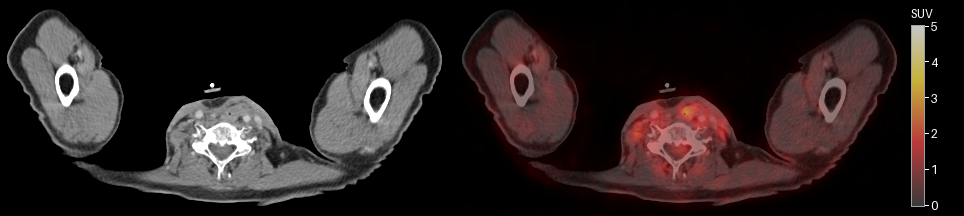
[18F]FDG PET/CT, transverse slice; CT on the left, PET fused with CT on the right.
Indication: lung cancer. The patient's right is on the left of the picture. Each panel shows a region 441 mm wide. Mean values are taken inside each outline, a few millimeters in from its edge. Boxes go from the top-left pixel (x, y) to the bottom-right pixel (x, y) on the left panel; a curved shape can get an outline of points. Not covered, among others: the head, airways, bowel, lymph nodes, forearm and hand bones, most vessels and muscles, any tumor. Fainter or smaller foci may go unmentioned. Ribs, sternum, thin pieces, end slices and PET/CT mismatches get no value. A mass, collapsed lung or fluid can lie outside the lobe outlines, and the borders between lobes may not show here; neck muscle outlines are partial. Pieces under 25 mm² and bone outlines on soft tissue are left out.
Lower neck.
Outlined structures:
- Left paraspinal muscles (part): (234, 169) to (242, 177)
- Right paraspinal muscles (part): (188, 164) to (202, 176)
- Left humerus: (364, 78) to (390, 122); mean SUV 0.3
- Right humerus: (55, 64) to (78, 106); mean SUV 0.4
- Cervical vertebra: (193, 123) to (256, 171); mean SUV 0.8